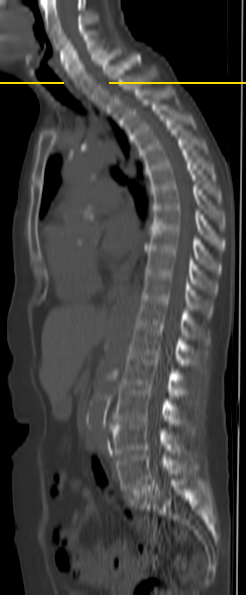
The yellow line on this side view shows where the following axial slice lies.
The slice is at C7.
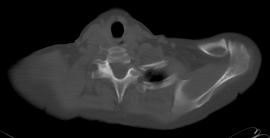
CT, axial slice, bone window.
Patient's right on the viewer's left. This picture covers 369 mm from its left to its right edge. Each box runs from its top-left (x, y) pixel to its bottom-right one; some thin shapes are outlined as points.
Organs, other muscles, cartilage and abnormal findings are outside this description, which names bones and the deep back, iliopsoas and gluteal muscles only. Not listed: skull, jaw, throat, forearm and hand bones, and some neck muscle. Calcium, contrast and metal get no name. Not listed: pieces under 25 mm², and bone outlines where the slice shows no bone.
The part of C6 is at (100, 46) to (124, 53). C7 vertebra at (93, 54) to (130, 72). The part of T1 is at outline (130, 68) (141, 71) (142, 75) (124, 89) (120, 101) (118, 101) (114, 84) (107, 77) (92, 77) (92, 72) (99, 70) (104, 73) (112, 72) (115, 78) (121, 79). Part of T2 at (136, 84) to (144, 92). Left 1st rib: (139, 61) to (166, 69). Left 2nd rib at outline (172, 75) (174, 75) (173, 81) (163, 87) (152, 89) (146, 87) (143, 82) (145, 81) (147, 83) (159, 85) (163, 80). The left clavicle is at (200, 40) to (227, 55). Left scapula: outline (229, 44) (238, 50) (242, 48) (245, 52) (242, 70) (220, 84) (200, 105) (191, 108) (178, 107) (174, 96) (178, 86) (182, 85) (190, 95) (187, 99) (191, 101) (204, 93) (222, 75) (232, 62). Left deep back muscles: (125, 87) to (141, 109). The right deep back muscles are at (94, 79) to (114, 105).